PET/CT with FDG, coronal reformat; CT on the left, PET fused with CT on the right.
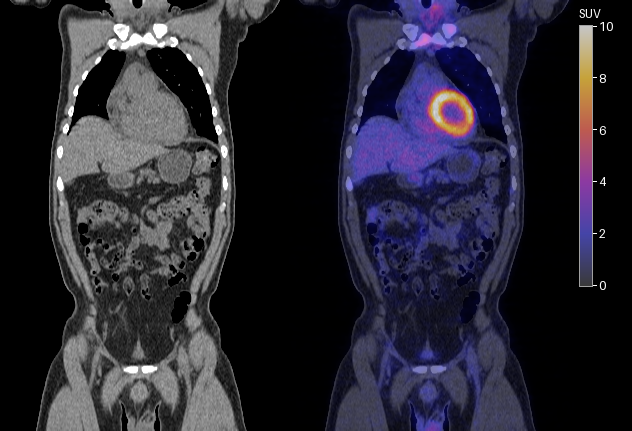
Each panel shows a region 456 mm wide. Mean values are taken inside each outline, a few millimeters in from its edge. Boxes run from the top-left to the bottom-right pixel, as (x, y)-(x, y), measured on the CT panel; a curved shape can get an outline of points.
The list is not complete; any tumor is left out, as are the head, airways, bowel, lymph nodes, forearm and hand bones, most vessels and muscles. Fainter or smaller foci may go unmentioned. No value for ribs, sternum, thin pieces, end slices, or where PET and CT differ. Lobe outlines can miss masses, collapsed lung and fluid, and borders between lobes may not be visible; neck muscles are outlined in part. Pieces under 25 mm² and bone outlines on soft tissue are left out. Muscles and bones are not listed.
The plane lies in the front part of the trunk.
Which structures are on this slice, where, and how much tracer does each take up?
Urinary bladder: (133, 352)-(142, 357). Gallbladder at (66, 180)-(70, 183). Liver (62, 116)-(167, 181): SUVmean 2.4. The left lower lobe is at (204, 131)-(216, 140). Right middle lobe, (73, 88)-(110, 121), SUVmean 0.7, well below the liver. Left upper lobe, (147, 47)-(213, 136), SUVmean 1.0, below the liver. Right upper lobe, (81, 51)-(123, 87), SUVmean 0.5, well below the liver. The pancreas is at (153, 178)-(158, 181) and (137, 178)-(140, 183). Stomach, (157, 148)-(191, 183) and (107, 171)-(134, 188) and (140, 169)-(155, 177), SUVmean 1.3, below the liver. Left thyroid lobe at (139, 4)-(144, 14). The right thyroid lobe is at (128, 6)-(138, 14). Myocardium, outline (157, 92) (163, 92) (175, 97) (185, 112) (187, 130) (181, 140) (159, 140) (148, 125) (143, 106) (144, 101) (147, 97), SUVmean 8.2, well above the liver. Right atrium (107, 84)-(124, 117): SUVmean 1.8, below the liver. Left ventricle, (154, 99)-(181, 138), SUVmean 5.0, well above the liver. Right ventricle (117, 86)-(158, 140): SUVmean 2.9, above the liver. Aorta (123, 67)-(136, 95): SUVmean 1.9, below the liver. Left external iliac or femoral artery at (179, 347)-(188, 368). The right femoral artery is at (92, 350)-(98, 368). Left femoral vein: (177, 356)-(180, 366). Pulmonary artery (140, 73)-(155, 87): SUVmean 1.7, below the liver.
There is a focus of increased uptake in the lower neck, near the midline, next to the right thyroid lobe (peak SUV 4.9 in this picture), at (140, 4)-(153, 18). A focus of increased uptake lies in the sternum, at (129, 36)-(138, 44); peak SUV 4.6 in this picture. Focal uptake in the chest, near the midline, next to the sternum, at (139, 34)-(141, 36): peak SUV 3.6 in this picture.